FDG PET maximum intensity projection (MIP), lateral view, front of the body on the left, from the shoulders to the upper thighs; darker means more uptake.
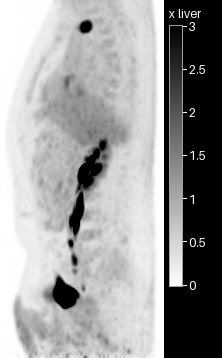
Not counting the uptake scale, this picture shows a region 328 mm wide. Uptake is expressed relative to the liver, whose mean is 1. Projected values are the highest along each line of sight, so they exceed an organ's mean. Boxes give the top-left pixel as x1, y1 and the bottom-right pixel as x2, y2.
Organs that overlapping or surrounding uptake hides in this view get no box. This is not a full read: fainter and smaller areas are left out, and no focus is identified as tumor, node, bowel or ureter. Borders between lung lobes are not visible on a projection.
From top to bottom:
Heart: x1=38 y1=69 x2=100 y2=115; peak uptake 1.9 times the liver's mean
Liver: x1=31 y1=88 x2=129 y2=155; projected value about 1.2 x the liver's mean
Urinary bladder: x1=49 y1=274 x2=91 y2=318; peak above 3 times the liver's mean, the top of the scale
Kidney region: x1=73 y1=135 x2=115 y2=203; peak above 3 times the liver's mean, the top of the scale
A focus of increased uptake lies at the level of the chest, at x1=77 y1=19 x2=92 y2=34; peak above 3 times the liver's mean, the top of the scale.
Further increased uptake at x1=68 y1=204 x2=75 y2=230, x1=71 y1=254 x2=78 y2=265 and x1=67 y1=239 x2=73 y2=248 (brightest of these: peak above 3 times the liver's mean, the top of the scale) lies outside the named organs, though on this projection it may overlap them. There is also increased uptake at x1=72 y1=187 x2=84 y2=235 on this projection (peak above 3 times the liver's mean, the top of the scale).